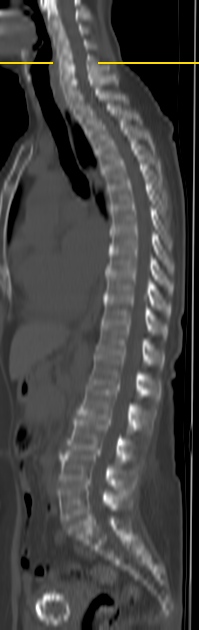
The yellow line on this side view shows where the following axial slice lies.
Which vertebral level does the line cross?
The line crosses the C5 vertebral body.
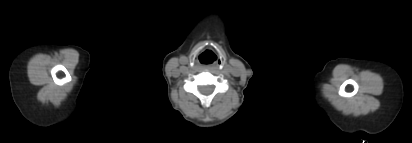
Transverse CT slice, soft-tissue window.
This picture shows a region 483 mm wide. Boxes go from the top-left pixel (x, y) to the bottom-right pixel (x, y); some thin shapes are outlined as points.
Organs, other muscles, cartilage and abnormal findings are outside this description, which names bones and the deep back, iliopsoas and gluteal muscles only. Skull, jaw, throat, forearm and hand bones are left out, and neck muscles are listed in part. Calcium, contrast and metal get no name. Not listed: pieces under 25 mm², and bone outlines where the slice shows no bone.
C5 at (184, 73) to (227, 106). Left humerus: (339, 79) to (358, 96). The right humerus is at (51, 64) to (70, 84).